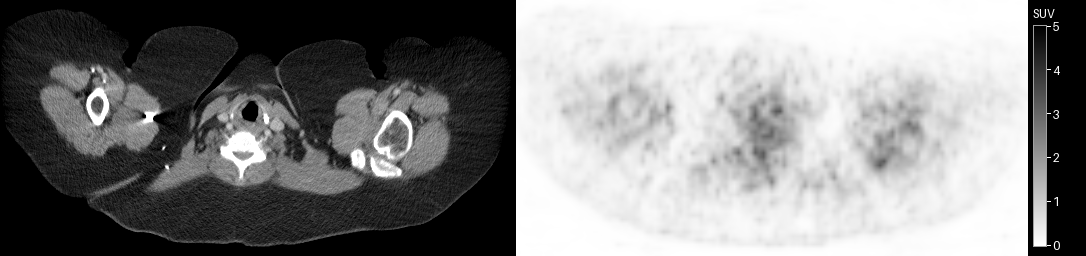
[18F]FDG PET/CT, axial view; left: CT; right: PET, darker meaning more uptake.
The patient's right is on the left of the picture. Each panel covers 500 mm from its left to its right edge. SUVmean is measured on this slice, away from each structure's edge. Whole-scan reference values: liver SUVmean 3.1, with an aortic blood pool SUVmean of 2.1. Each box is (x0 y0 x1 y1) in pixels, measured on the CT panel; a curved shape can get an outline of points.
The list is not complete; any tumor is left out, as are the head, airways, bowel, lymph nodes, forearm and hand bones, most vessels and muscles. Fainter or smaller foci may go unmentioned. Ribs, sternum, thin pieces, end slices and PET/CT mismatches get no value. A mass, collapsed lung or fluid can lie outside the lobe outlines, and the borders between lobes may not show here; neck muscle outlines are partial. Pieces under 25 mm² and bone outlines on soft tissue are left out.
The slice passes through the middle of the neck.
| Structure | Location | Uptake |
|---|---|---|
| left deep back muscles (part) | (246 164 271 183) | SUVmean 1.3 |
| right deep back muscles (part) | (211 159 234 178) | SUVmean 1.3 |
| left clavicle | (350 150 365 167) | - |
| left humerus | (373 110 411 162) | SUVmean 1.6 |
| right humerus | (87 88 108 125) | SUVmean 1.6 |
| left scapula | (369 153 399 176) | SUVmean 1.3 |
| cervical vertebra | (220 134 265 175) | - |